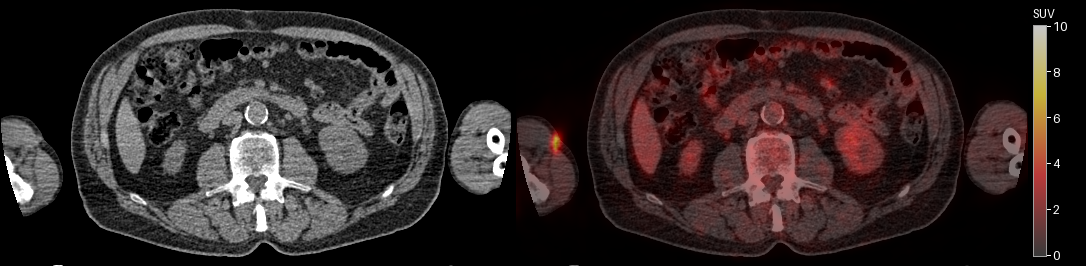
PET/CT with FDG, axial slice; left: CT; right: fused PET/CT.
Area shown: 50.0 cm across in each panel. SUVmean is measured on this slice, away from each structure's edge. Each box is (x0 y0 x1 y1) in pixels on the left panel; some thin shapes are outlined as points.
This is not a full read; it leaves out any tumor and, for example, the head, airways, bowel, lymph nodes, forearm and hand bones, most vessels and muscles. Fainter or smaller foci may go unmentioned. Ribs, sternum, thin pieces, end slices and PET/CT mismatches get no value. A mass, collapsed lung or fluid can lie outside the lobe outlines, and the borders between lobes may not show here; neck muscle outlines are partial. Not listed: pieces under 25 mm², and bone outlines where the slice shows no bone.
The slice passes through the abdomen.
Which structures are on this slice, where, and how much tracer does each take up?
Structures:
- Left kidney: (318 126 367 172); SUVmean about 2.4, above the liver
- Right kidney: (163 141 185 172); SUVmean about 2.3, above the liver
- Liver: (115 98 145 172); SUVmean about 2.0
- Aorta: (244 101 267 125); SUVmean about 1.6, below the liver
- Inferior vena cava: (223 112 242 125)
- Left deep back muscles: (269 193 340 239); SUVmean about 0.7
- Right deep back muscles: (174 198 251 240); SUVmean about 0.8
- Left psoas: (283 138 316 182); SUVmean about 0.9
- Right psoas: (197 146 227 186); SUVmean about 0.8
- Vertebrae (parts of two levels): outline 246,133 273,136 277,149 277,174 310,189 284,186 283,202 280,202 266,185 268,175 261,172 243,178 247,188 240,193 237,205 232,203 232,193 225,189 206,195 209,190 231,182 234,177 232,141 and (261 189 273 199) and (241 190 253 202) and (255 206 265 229); SUVmean about 2.0
- Right rib: (131 193 145 203)
- Left rib: (383 186 393 195)
There is a focus of increased uptake at the level of the abdomen, 21 cm right of the midline (peak SUV 7.0 in this picture), at (36 134 44 151).